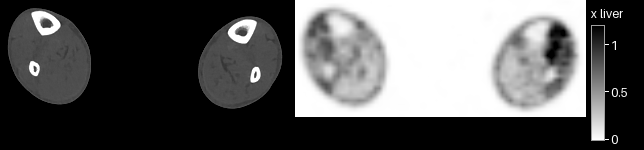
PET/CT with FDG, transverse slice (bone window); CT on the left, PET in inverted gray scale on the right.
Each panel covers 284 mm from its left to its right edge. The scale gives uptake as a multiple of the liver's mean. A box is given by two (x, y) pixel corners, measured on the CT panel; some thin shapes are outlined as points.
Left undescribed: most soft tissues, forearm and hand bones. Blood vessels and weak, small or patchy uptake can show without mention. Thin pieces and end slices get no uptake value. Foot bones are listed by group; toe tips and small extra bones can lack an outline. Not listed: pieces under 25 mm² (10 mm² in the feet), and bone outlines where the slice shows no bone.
The slice passes through the lower legs.
Anatomy and uptake:
- Left fibula: (250, 66)-(261, 83)
- Right fibula: (28, 61)-(40, 75)
- Left tibia: (228, 18)-(256, 45); mean uptake 0.1 times the liver's
- Right tibia: (32, 10)-(60, 35); mean uptake 0.1 times the liver's
There is a focus of increased uptake in the left lower leg, next to the left tibia (peak over 1.2 x liver, where the scale ends), at (250, 23)-(275, 65). Blood vessels and other physiologic uptake can look like this, as can disease.